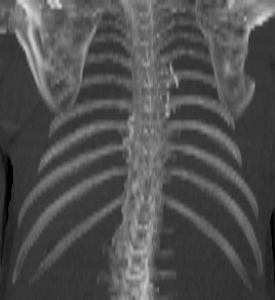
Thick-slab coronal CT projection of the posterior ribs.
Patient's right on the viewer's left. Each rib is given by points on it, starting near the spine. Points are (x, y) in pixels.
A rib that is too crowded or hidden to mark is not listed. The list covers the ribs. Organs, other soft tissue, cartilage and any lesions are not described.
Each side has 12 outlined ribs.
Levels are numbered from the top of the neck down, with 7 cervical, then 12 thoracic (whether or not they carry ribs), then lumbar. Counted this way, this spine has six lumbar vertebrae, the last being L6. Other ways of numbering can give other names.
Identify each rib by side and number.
Left 2nd rib: (184, 1)
Right 3rd rib: (110, 14)
Left 3rd rib: (168, 14) (188, 13)
Right 4th rib: (113, 24)
Left 4th rib: (171, 25) (192, 22)
Right 5th rib: (114, 37) (93, 41)
Left 5th rib: (173, 37) (193, 37)
Right 6th rib: (115, 57) (94, 57)
Left 6th rib: (173, 55) (194, 53)
Right 7th rib: (117, 79) (96, 78)
Left 7th rib: (175, 76) (195, 76) (215, 84)
Right 8th rib: (118, 102) (97, 105) (76, 111)
Left 8th rib: (176, 101) (197, 101) (218, 108)
Right 9th rib: (118, 126) (97, 126) (76, 137)
Left 9th rib: (176, 126) (197, 126) (217, 137)
Right 10th rib: (117, 147) (95, 155) (74, 165)
Left 10th rib: (175, 147) (196, 153) (216, 164)
Right 11th rib: (116, 170) (95, 180) (73, 192)
Left 11th rib: (174, 170) (195, 178) (215, 190)
Right 12th rib: (113, 205) (91, 221) (66, 240)
Left 12th rib: (172, 203) (192, 215) (210, 230)